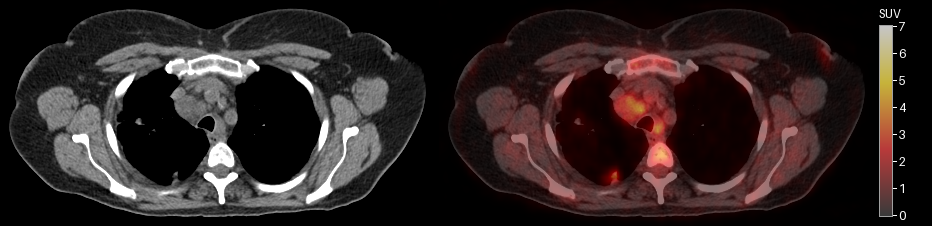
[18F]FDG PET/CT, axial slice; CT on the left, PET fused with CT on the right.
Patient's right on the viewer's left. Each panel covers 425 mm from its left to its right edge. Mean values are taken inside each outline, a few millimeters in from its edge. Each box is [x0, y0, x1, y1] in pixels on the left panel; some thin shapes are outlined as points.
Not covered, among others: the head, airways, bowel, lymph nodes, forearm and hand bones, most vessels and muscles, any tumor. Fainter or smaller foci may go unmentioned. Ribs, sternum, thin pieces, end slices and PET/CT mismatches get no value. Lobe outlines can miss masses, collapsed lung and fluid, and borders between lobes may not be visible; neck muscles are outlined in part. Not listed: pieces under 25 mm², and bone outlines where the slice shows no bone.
Chest.
Lower lobe of the left lung at [248, 170, 289, 182]. Lower lobe of the right lung at [141, 166, 175, 183] and [179, 170, 187, 177]. Upper lobe of the left lung, [228, 67, 318, 174], mean SUV 0.3. Upper lobe of the right lung, [118, 72, 207, 172], mean SUV 0.4. Left paraspinal muscles [227, 181, 252, 200]: mean SUV 0.6. The right paraspinal muscles are at [188, 181, 215, 202], mean SUV 0.7. Left scapula: outline 348,127 356,127 357,132 346,142 344,157 330,181 330,191 308,202 307,196 326,180 341,159 343,131. The right scapula is at outline 77,134 87,136 90,155 94,162 118,183 132,188 134,196 124,196 111,190 110,181 90,160 86,146 73,140 73,136. The sternum is at [188, 54, 241, 75]. Vertebra, [208, 142, 234, 166] and [205, 173, 237, 192], mean SUV 3.2. Right ribs at [165, 61, 179, 72] and [116, 76, 132, 95] and [107, 124, 120, 157]. The left ribs are at [248, 61, 258, 71] and [293, 73, 312, 92] and [319, 121, 326, 149] and [257, 175, 303, 191].
A focus of increased uptake lies in the chest, right of the midline, at [186, 96, 206, 116]; SUV up to 4.3 here. There is a focus of increased uptake in the chest, near the midline (SUV up to 4.0 here), at [214, 122, 223, 134].